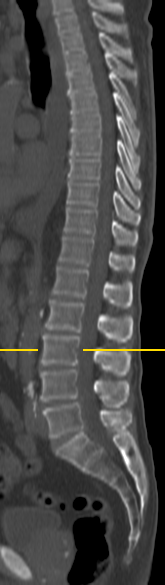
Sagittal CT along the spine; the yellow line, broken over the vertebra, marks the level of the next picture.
The slice is at L3.
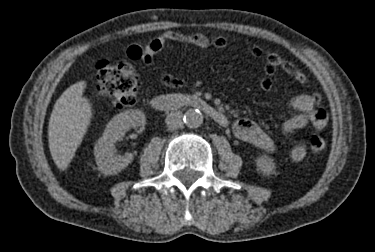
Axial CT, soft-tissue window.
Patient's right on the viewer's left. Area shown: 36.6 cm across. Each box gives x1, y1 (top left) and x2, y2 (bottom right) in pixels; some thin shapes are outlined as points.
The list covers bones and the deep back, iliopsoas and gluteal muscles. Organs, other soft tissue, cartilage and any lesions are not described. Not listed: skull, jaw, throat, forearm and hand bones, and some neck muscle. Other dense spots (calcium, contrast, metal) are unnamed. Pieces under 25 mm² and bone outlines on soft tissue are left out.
L3 vertebra at outline 181,135 203,138 211,149 214,176 238,184 240,188 222,185 216,191 212,185 198,185 187,199 177,185 162,185 160,188 135,186 158,177 164,171 165,152 169,144 and x1=185 y1=211 x2=191 y2=219. Left deep back muscles: x1=195 y1=192 x2=257 y2=231. The right deep back muscles are at x1=119 y1=192 x2=183 y2=231. Left psoas at x1=213 y1=137 x2=240 y2=176. Right psoas: x1=141 y1=138 x2=163 y2=173.